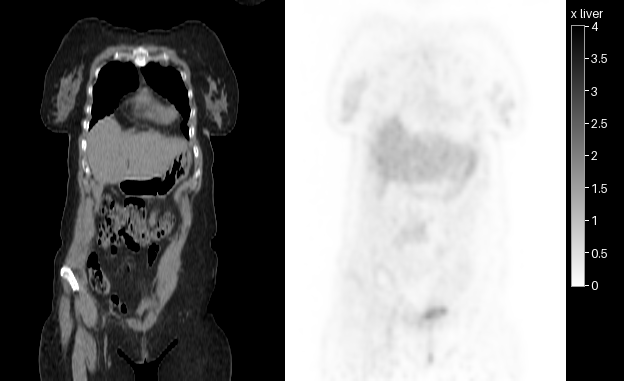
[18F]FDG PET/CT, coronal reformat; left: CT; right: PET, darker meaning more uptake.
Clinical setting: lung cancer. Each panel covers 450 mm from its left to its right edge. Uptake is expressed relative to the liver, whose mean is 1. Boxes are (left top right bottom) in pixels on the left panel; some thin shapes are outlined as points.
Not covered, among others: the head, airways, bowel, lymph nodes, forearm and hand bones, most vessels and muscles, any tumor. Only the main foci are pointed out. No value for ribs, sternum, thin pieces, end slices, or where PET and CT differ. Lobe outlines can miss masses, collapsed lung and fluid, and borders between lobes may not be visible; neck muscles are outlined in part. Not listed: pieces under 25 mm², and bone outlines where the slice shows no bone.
The plane lies in the front part of the trunk.
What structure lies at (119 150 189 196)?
Stomach with its contents, about 0.6 x liver.
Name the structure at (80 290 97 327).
Right iliopsoas muscle, about 0.4 x liver.
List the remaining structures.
Upper lobe of the left lung: outline 150,62 153,62 154,66 159,66 160,69 173,69 174,72 178,72 180,75 180,80 186,91 187,105 189,106 189,118 186,119 187,136 181,130 184,116 181,115 180,109 167,96 163,96 162,93 154,90 154,87 146,80 142,69 149,66; about 0.2 x liver
Middle lobe of the right lung: (91 91 124 124); about 0.2 x liver
Sternum: (133 47 148 68)
Heart muscle: (166 106 177 118)
Liver: (87 116 186 196); mean uptake on this slice 0.9 times the whole liver's mean
Right ribs: (96 69 99 77) and (89 87 91 96) and (87 106 90 115) and (84 122 88 130) and (82 141 85 149) and (83 162 87 171)
Right femoral artery: (102 319 104 324)
Upper lobe of the right lung: (94 62 137 93); about 0.2 x liver
Left ribs: (181 72 185 77) and (188 91 191 96) and (190 109 194 118) and (189 128 193 136) and (194 147 197 155) and (196 169 199 174)
Right ventricle: (135 87 170 124)
Right iliac bone: (61 265 77 289); about 0.5 x liver